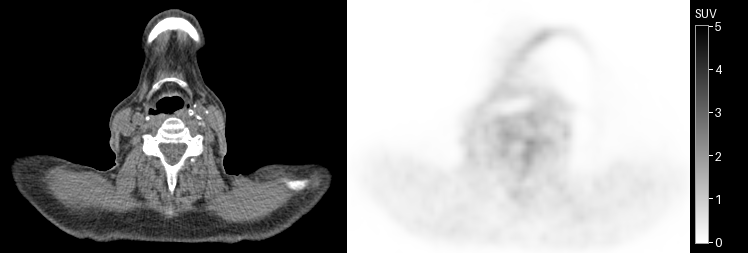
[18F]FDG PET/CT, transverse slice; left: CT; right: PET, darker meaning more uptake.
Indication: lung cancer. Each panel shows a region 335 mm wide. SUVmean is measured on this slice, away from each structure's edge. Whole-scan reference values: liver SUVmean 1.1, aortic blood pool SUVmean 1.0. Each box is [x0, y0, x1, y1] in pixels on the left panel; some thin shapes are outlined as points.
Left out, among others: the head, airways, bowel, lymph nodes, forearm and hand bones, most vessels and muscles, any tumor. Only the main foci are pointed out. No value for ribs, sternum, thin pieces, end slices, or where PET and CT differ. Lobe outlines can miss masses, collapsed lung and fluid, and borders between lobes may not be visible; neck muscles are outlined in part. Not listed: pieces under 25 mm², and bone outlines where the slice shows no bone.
Level of the middle cervical spine.
Structures:
Left deep back muscles (part): [178, 172, 201, 202]; SUVmean 0.6
Right deep back muscles (part): [138, 172, 160, 199]; SUVmean 0.5
Left clavicle: [285, 180, 304, 188]
Cervical vertebrae (parts of three levels): [161, 118, 184, 132] and [142, 127, 201, 156] and [158, 155, 186, 192]; SUVmean 1.2